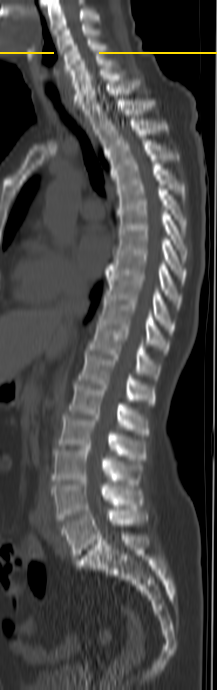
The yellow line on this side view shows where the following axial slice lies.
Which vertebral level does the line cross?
The slice is at C4.
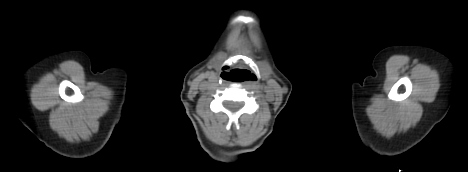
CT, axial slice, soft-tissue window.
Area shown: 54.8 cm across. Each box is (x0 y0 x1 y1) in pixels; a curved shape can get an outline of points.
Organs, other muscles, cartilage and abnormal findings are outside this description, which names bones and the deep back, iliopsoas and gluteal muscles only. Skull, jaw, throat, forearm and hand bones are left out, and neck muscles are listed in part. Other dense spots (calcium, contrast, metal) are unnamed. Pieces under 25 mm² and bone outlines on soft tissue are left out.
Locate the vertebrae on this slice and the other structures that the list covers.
[{"structure": "C4 vertebra", "location": "(211 89 257 128)"}, {"structure": "left humerus", "location": "(389 78 411 100)"}, {"structure": "right humerus", "location": "(59 81 82 102)"}]